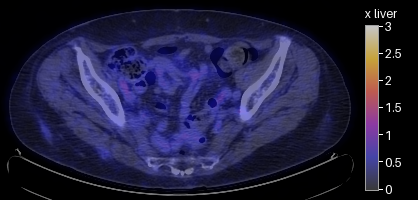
FDG PET/CT, axial slice; fused image.
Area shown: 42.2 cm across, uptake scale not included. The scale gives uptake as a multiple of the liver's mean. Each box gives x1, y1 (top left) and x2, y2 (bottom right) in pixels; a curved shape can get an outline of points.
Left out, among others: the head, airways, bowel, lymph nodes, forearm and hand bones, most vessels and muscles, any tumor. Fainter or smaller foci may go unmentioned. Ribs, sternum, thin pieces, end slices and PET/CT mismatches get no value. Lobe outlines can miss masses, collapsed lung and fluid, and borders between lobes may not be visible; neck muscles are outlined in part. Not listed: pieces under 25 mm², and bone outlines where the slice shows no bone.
Pelvic level.
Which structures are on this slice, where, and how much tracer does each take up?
| Structure | Location | Uptake |
|---|---|---|
| left external iliac artery | x1=233 y1=91 x2=239 y2=98 | - |
| right external iliac artery | x1=120 y1=84 x2=127 y2=92 | - |
| left external iliac vein | x1=222 y1=89 x2=231 y2=98 | - |
| right external iliac vein | x1=124 y1=92 x2=134 y2=101 | - |
| left gluteus maximus | outline 295,109 304,111 303,118 296,126 263,143 241,160 228,166 221,164 222,158 257,127 | mean uptake 0.2 times the liver's |
| right gluteus maximus | outline 67,114 80,117 131,148 144,161 147,169 137,169 114,157 99,153 65,126 62,117 | mean uptake 0.3 times the liver's |
| left gluteus medius | outline 302,52 308,52 315,62 316,88 313,96 304,103 258,120 266,106 297,77 298,60 | mean uptake 0.3 times the liver's |
| right gluteus medius | outline 51,58 59,61 60,81 106,120 107,125 77,111 59,110 49,103 41,89 40,72 43,64 | mean uptake 0.4 times the liver's |
| left gluteus minimus | outline 290,47 300,51 292,79 282,91 264,102 283,73 285,57 | mean uptake 0.3 times the liver's |
| right gluteus minimus | outline 66,52 72,57 79,80 98,107 83,99 64,78 62,57 | mean uptake 0.4 times the liver's |
| left iliopsoas | outline 274,45 278,46 278,50 266,70 249,86 243,88 238,85 235,80 236,72 261,60 | mean uptake 0.3 times the liver's |
| right iliopsoas | outline 85,49 108,71 117,76 119,83 116,89 110,87 96,74 | mean uptake 0.5 times the liver's |
| left ilium | outline 280,37 285,37 290,42 278,82 255,112 242,120 242,96 269,69 279,50 | mean uptake 0.4 times the liver's |
| right ilium | outline 75,46 88,58 96,75 118,97 124,116 123,127 113,122 84,86 | mean uptake 0.5 times the liver's |
| sacrum | x1=146 y1=156 x2=218 y2=174 | mean uptake 0.3 times the liver's |